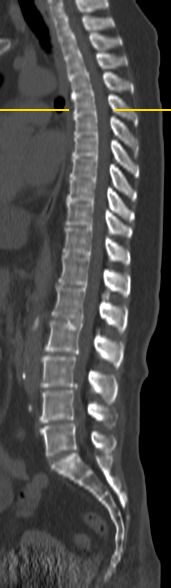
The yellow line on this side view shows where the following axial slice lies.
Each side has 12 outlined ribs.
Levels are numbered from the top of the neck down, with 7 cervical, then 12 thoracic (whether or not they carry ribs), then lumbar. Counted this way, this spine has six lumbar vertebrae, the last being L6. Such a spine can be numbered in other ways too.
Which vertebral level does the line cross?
Level: T6.
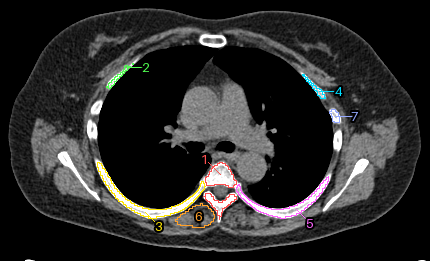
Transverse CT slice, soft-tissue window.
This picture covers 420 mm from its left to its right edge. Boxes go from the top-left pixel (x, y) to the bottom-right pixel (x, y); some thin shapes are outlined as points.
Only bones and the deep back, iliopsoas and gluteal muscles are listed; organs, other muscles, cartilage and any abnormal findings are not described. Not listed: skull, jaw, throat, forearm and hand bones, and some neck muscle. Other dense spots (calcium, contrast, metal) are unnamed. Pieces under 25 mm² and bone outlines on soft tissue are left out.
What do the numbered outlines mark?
1: T6
2: right rib 4
3: right rib 7
4: left rib 4
5: left rib 7
6: right paraspinal muscles
7: left rib 5
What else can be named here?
Left rib 6: (334, 131) to (341, 151)
Right rib 5: (91, 100) to (101, 115)
Right rib 6: (88, 122) to (96, 139)
Sternum: (199, 34) to (226, 47)
Left scapula: (324, 159) to (367, 209)
Right scapula: (58, 152) to (98, 198)
Left paraspinal muscles: (225, 203) to (262, 227)